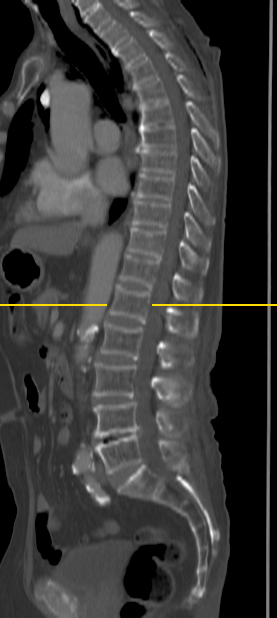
The yellow line on this side view shows where the following axial slice lies.
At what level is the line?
Level: L1.
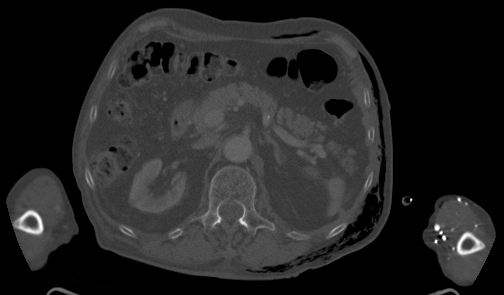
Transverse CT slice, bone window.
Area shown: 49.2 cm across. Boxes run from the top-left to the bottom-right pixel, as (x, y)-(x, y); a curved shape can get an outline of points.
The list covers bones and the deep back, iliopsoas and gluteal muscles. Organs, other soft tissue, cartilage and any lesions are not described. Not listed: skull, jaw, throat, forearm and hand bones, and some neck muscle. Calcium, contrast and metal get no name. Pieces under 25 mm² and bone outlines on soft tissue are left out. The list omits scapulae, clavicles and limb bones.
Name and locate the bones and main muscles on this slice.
| Structure | Location |
|---|---|
| L1 vertebra | (198, 167)-(274, 235) |
| left 8th rib | (365, 91)-(370, 106) |
| left 9th rib | (369, 128)-(373, 141) |
| left 10th rib | (365, 173)-(371, 192) |
| left 11th rib | (326, 224)-(345, 238) |
| left 12th rib | (286, 231)-(307, 240) |
| right 8th rib | (107, 62)-(114, 78) |
| right 9th rib | (91, 107)-(96, 123) |
| right 10th rib | (86, 170)-(93, 187) |
| right 11th rib | (120, 225)-(136, 237) |
| right 12th rib | (169, 228)-(182, 238) |
| left deep back muscles | (238, 231)-(300, 264) |
| right deep back muscles | (149, 230)-(222, 260) |